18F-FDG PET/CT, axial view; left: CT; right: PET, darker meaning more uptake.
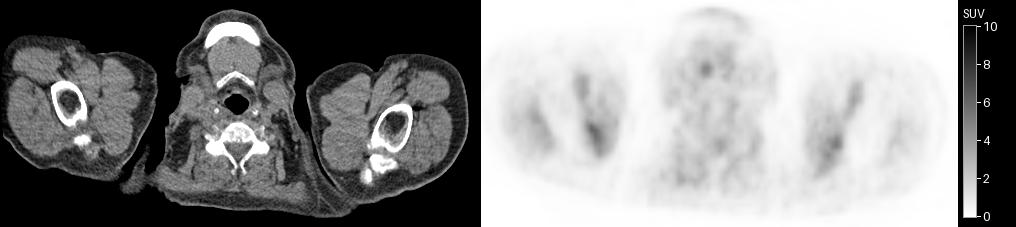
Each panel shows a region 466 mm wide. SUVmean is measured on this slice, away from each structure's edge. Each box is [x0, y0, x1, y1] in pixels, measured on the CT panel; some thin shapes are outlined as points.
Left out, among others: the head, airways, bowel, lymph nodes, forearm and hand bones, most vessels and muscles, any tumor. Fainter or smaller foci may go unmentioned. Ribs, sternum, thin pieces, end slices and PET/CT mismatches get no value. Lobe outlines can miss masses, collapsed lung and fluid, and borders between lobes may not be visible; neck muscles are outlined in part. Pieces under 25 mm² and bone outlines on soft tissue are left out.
Level of the middle cervical spine.
Left deep back muscles (part), [248, 162, 265, 181], SUVmean about 2.0. Right deep back muscles (part): [206, 168, 222, 179]. The left clavicle is at [363, 169, 370, 181]. Left humerus, [369, 102, 412, 152], SUVmean about 0.6. Right humerus [51, 79, 85, 125]: SUVmean about 1.0. Left scapula, [371, 155, 395, 171], SUVmean about 0.4. Right scapula at [75, 136, 88, 144]. The cervical vertebra is at [206, 122, 271, 172], SUVmean about 2.1.
Focal uptake in the right arm or shoulder, at [102, 106, 135, 157]: peak SUV 6.0 in this picture. There is a focus of increased uptake in the left arm or shoulder (peak SUV 5.1 in this picture), at [336, 126, 362, 173]. Focal uptake at the level of the middle of the neck, over 4 cm in front of the spine, at [216, 59, 233, 78]: peak SUV 4.6 in this picture. A focus of increased uptake lies in the right arm or shoulder, at [95, 75, 107, 103]; peak SUV 3.6 in this picture. There is a focus of increased uptake in the left arm or shoulder (peak SUV 3.6 in this picture), at [365, 84, 378, 114]. Focal uptake in the right arm or shoulder, at [47, 107, 69, 147]: peak SUV 3.6 in this picture.